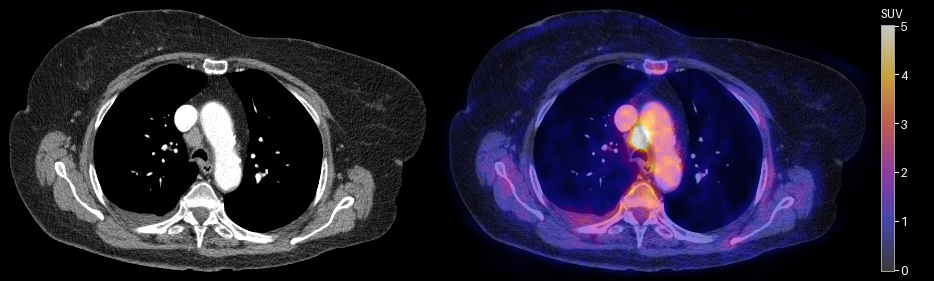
[18F]FDG PET/CT, axial slice; CT on the left, PET fused with CT on the right.
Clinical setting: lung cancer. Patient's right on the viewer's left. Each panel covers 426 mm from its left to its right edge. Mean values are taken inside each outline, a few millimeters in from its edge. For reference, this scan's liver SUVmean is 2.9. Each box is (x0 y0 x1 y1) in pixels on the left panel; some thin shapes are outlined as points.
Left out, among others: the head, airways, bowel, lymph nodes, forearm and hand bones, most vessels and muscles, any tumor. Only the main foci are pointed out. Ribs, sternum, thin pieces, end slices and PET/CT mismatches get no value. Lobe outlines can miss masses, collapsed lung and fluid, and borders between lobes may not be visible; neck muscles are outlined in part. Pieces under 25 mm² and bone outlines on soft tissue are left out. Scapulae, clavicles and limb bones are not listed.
The slice passes through the chest.
[{"structure": "left lower lobe", "location": "(225 198 293 231)", "uptake": "SUVmean 0.5, well below the liver"}, {"structure": "left upper lobe", "location": "(225 70 321 217)", "uptake": "SUVmean 0.5, well below the liver"}, {"structure": "right upper lobe", "location": "(94 65 206 214)", "uptake": "SUVmean 0.6, well below the liver"}, {"structure": "aorta", "location": "(201 102 241 191)", "uptake": "SUVmean 2.8, similar to the liver"}, {"structure": "left deep back muscles", "location": "(205 232 233 249)", "uptake": "SUVmean 1.2"}, {"structure": "right deep back muscles", "location": "(162 229 193 246)", "uptake": "SUVmean 1.2"}, {"structure": "sternum", "location": "(203 60 227 73)"}, {"structure": "vertebrae (parts of two levels)", "location": "(184 182 218 208) and (185 212 196 223) and (204 213 216 223) and (216 224 232 237) and (194 226 204 246) and (168 226 181 232)"}, {"structure": "right ribs", "location": "(94 96 115 128) and (90 165 104 203) and outline 181,202 185,209 182,218 166,230 163,232 139,231 142,227 159,224 174,216 180,209"}, {"structure": "left ribs", "location": "(293 93 318 124) and (314 161 326 203) and outline 220,204 225,215 234,224 249,232 270,236 270,240 259,242 235,236 219,219"}]
Focal uptake in the chest, near the midline, next to the aorta, at (190 124 209 150): peak above SUV 5, the top of the scale.